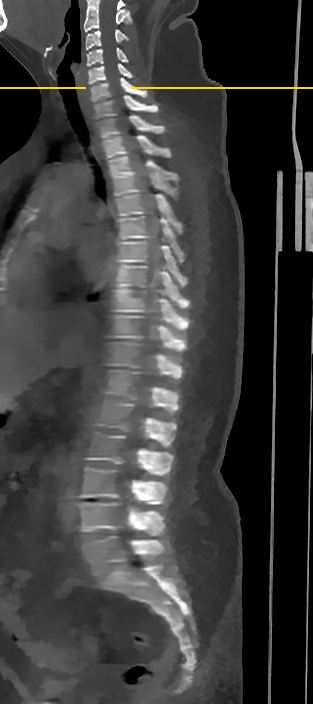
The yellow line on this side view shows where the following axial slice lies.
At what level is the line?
The line crosses the C6 vertebral body.
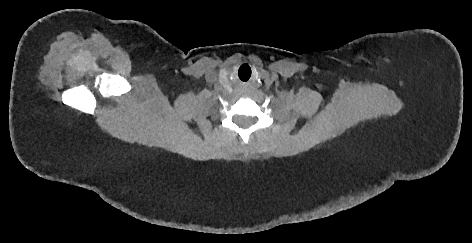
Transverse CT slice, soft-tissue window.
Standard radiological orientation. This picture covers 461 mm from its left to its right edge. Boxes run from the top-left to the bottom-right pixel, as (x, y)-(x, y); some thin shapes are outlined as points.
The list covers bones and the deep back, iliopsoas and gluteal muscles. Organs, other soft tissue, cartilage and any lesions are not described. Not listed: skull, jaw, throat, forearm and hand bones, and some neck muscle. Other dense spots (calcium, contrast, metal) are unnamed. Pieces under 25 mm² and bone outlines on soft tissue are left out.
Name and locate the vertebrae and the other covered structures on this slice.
Anatomy:
C6: (229, 98)-(270, 117) and outline (271, 118) (273, 123) (270, 126) (255, 129) (248, 136) (248, 146) (244, 145) (243, 138) (234, 129) (223, 128) (220, 125) (223, 119) (226, 121) (228, 119) (238, 129) (247, 132) (261, 119) (266, 121) and (218, 98)-(228, 112)
Right clavicle: (100, 75)-(137, 94)
Right scapula: (65, 87)-(98, 118)
Left paraspinal muscles (part): (253, 131)-(276, 152)
Right paraspinal muscles (part): (213, 131)-(236, 152)